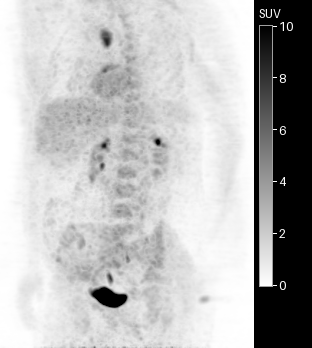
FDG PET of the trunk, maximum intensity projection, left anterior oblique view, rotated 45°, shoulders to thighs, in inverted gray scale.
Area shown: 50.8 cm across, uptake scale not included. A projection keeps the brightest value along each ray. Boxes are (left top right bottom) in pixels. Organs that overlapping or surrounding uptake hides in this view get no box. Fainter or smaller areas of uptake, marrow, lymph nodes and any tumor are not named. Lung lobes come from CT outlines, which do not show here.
Visible uptake, head to foot:
- Heart: (73 49 135 102); peak SUV 6.4 in this picture
- Liver: (36 96 125 176); projected value about SUV 2.5
- Left kidney: (136 122 177 186); peak over SUV 10, where the scale ends
- Right kidney: (81 127 115 189); peak SUV 9.4 in this picture
- Urinary bladder: (87 284 130 312); peak over SUV 10, where the scale ends
A focus of increased uptake lies in the chest, right of the midline, at (97 26 114 50); peak SUV 8.7 in this picture. There is a focus of increased uptake in the chest, left of the midline (peak SUV 4.0 in this picture), at (131 56 137 63). A focus of increased uptake lies in the chest, left of the midline, at (128 44 134 48); peak SUV 3.6 in this picture. Focal uptake in the chest, near the midline, at (123 22 131 27): peak SUV 3.1 in this picture.
Further areas of uptake project over the abdomen or pelvis at (106 272 114 284) and (125 254 131 263); highest among them: peak SUV 8.0 in this picture.